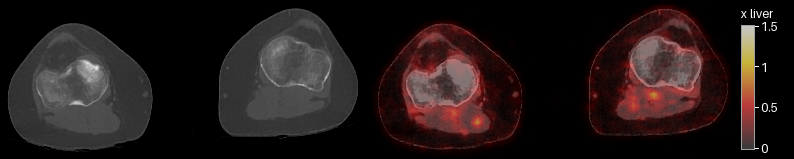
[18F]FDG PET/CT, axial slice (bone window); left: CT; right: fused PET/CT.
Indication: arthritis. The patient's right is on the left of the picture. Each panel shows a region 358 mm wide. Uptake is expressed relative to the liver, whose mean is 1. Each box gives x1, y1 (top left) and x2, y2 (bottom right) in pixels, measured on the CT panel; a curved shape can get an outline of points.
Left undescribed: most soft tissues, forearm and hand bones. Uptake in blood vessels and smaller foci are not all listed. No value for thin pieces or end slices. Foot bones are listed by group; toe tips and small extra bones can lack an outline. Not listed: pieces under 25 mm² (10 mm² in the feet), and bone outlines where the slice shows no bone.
Level of the knees.
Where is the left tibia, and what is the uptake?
At x1=261 y1=36 x2=331 y2=91; about 0.1 x liver.
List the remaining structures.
Right tibia: x1=35 y1=55 x2=107 y2=108; about 0.1 x liver